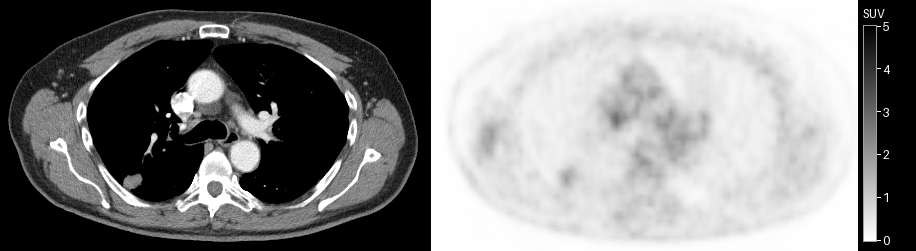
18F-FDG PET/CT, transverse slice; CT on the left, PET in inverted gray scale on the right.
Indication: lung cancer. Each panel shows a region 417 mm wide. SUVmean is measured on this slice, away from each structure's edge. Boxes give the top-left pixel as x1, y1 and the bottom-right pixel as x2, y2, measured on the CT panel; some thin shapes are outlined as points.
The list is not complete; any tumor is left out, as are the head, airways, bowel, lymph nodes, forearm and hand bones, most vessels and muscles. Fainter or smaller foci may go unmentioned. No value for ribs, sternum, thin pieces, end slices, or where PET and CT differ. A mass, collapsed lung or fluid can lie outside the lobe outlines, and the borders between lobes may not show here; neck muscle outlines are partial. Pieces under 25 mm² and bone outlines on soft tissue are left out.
Thoracic level.
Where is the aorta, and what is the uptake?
At x1=188 y1=70 x2=224 y2=102 and x1=231 y1=140 x2=259 y2=171; SUVmean 1.4.
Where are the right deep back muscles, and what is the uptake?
At x1=174 y1=206 x2=207 y2=223; SUVmean 1.1.
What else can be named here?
Left lower lobe: x1=240 y1=158 x2=318 y2=203; SUVmean 0.4
Sternum: x1=199 y1=24 x2=228 y2=37
Left scapula: outline 368,149 376,151 379,157 366,162 355,182 320,210 319,204 329,197 330,192 336,191 340,185 355,177
Right lower lobe: outline 199,144 202,146 201,160 190,185 182,193 168,199 148,200 132,191 132,187 170,174; SUVmean 0.6
Right scapula: outline 59,138 66,145 73,169 82,178 99,188 108,204 107,207 104,206 97,189 90,183 79,179 70,169 66,155 51,146 51,143
Left upper lobe: x1=214 y1=44 x2=347 y2=177; SUVmean 0.4
Pulmonary artery: x1=239 y1=113 x2=258 y2=131
Left ribs: x1=306 y1=55 x2=335 y2=79 and x1=345 y1=92 x2=356 y2=108 and x1=348 y1=121 x2=356 y2=145 and outline 337,161 339,161 339,166 336,173 313,199 305,205 289,208 310,198 316,191 317,184 and x1=231 y1=177 x2=262 y2=209
Right ribs: x1=89 y1=64 x2=116 y2=91 and x1=77 y1=104 x2=85 y2=122 and x1=83 y1=129 x2=91 y2=151 and outline 100,166 126,192 140,203 148,204 148,206 134,205 123,199 109,185 and x1=187 y1=177 x2=197 y2=193
Right upper lobe: x1=88 y1=41 x2=211 y2=188; SUVmean 0.4
Left deep back muscles: x1=217 y1=206 x2=251 y2=225; SUVmean 0.9
Vertebrae (parts of two levels): x1=200 y1=152 x2=231 y2=174 and outline 200,172 227,178 228,188 247,201 251,209 245,211 230,202 197,202 180,211 179,204 200,188 and x1=208 y1=204 x2=218 y2=216; SUVmean 0.8